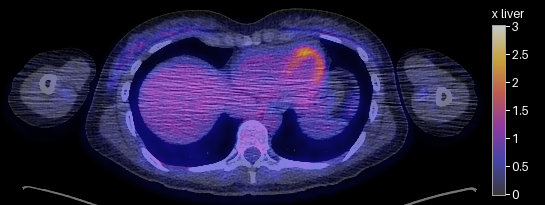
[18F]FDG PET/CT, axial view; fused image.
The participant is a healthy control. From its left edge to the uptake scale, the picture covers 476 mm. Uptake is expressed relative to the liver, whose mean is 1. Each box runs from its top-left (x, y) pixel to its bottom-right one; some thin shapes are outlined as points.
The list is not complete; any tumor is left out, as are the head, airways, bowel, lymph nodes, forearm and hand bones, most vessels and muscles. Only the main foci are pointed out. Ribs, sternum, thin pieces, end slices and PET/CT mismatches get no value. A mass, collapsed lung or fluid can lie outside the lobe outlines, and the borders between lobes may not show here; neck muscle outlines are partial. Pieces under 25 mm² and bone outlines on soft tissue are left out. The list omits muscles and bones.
Level of the lung bases and upper abdomen.
| Structure | Location | Uptake |
|---|---|---|
| liver | (141, 58) to (223, 139) | mean uptake on this slice 1.0 times the whole liver's mean |
| left lower lobe | outline (344, 46) (361, 58) (372, 85) (368, 119) (357, 139) (340, 156) (315, 162) (287, 159) (276, 153) (272, 140) (289, 112) (300, 109) (301, 124) (306, 131) (325, 137) (337, 132) (355, 111) (358, 89) (352, 75) (346, 71) (330, 73) (332, 54) | mean uptake 0.3 times the liver's |
| right lower lobe | outline (144, 69) (151, 71) (143, 80) (137, 100) (146, 125) (170, 141) (192, 140) (203, 134) (216, 115) (223, 112) (233, 120) (240, 120) (231, 150) (225, 157) (203, 165) (169, 165) (147, 150) (135, 128) (129, 104) (135, 74) | mean uptake 0.5 times the liver's |
| right middle lobe | (138, 39) to (231, 70) | mean uptake 0.2 times the liver's |
| left upper lobe | (322, 39) to (343, 53) | - |
| spleen | (312, 117) to (341, 131) | - |
| stomach | (312, 82) to (340, 111) | mean uptake 0.7 times the liver's |
| myocardium | (278, 39) to (325, 98) | mean uptake 1.0 times the liver's |
| left ventricle | (294, 44) to (319, 77) | mean uptake 1.4 times the liver's |
| right ventricle | (232, 43) to (296, 94) | mean uptake 0.9 times the liver's |
| aorta | (264, 109) to (281, 128) | mean uptake 0.8 times the liver's |